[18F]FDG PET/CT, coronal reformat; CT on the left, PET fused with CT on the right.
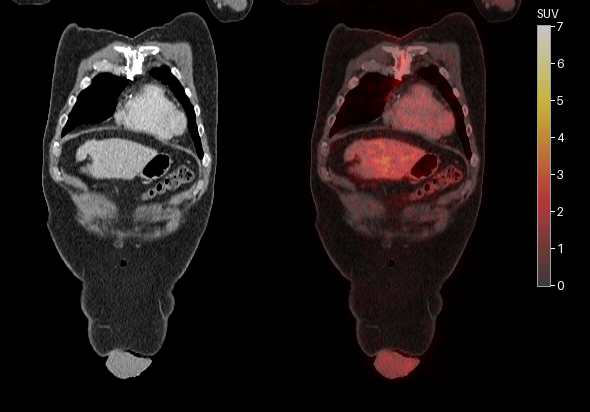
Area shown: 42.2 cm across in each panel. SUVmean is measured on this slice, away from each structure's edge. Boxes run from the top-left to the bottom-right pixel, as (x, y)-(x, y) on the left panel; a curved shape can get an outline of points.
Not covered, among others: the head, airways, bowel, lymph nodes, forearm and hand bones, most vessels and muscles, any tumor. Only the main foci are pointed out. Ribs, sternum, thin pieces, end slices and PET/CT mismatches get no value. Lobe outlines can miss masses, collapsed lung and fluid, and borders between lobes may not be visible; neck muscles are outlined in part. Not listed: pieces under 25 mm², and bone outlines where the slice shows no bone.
The plane lies in the front part of the trunk.
Outlined structures:
- Liver: (75, 139)-(156, 179); SUVmean 2.3
- Right middle lobe: (62, 86)-(122, 136); SUVmean 0.3
- Left upper lobe: outline (162, 66) (167, 66) (170, 69) (170, 72) (182, 86) (184, 95) (193, 109) (198, 139) (203, 152) (201, 156) (197, 153) (194, 140) (188, 130) (189, 124) (184, 105) (174, 95) (168, 83) (157, 80) (150, 74) (152, 67); SUVmean 0.4
- Right upper lobe: (84, 73)-(126, 91)
- Stomach: (137, 152)-(172, 179); SUVmean 1.0
- Myocardium: (161, 107)-(186, 136); SUVmean 1.3
- Left ventricle: (171, 116)-(181, 130)
- Right ventricle: (124, 84)-(172, 138); SUVmean 1.3
- Sternum: (125, 47)-(142, 78)
- Right ribs: (80, 77)-(88, 85) and (68, 96)-(75, 104) and (60, 114)-(66, 123)
- Left ribs: (171, 67)-(180, 78) and (185, 88)-(190, 96) and (195, 105)-(198, 115) and (198, 124)-(203, 136) and (202, 154)-(208, 164)